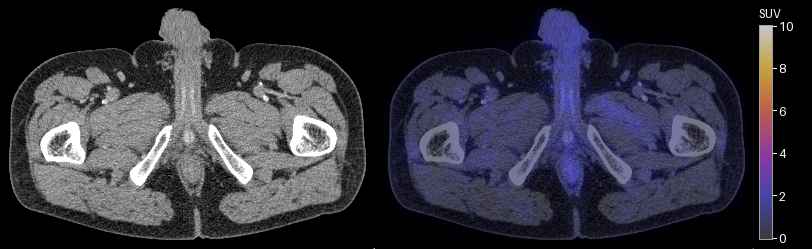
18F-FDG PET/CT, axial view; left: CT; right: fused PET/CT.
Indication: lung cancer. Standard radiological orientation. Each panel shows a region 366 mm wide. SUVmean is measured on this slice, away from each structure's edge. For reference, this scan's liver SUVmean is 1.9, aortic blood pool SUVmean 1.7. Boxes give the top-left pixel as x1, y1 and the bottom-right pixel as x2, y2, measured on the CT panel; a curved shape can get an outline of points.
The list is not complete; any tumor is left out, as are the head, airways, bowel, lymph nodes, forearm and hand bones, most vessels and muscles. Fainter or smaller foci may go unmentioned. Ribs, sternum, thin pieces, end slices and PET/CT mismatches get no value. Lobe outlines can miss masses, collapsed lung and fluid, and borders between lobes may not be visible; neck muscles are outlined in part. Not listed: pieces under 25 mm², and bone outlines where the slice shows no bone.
Pelvic level.
On this slice:
Left gluteus maximus: x1=223 y1=161 x2=338 y2=220; mean SUV 0.5
Right gluteus maximus: x1=35 y1=166 x2=170 y2=222; mean SUV 0.5
Left iliopsoas muscle: x1=280 y1=104 x2=296 y2=120
Left ischiopubic ramus and ischium: outline 211,124 225,145 251,167 247,182 240,182 232,174 215,149 208,134; mean SUV 0.7
Right ischiopubic ramus and ischium: outline 166,126 170,126 167,143 144,182 137,185 129,174 145,159 154,146 155,138; mean SUV 0.7
Left femur: x1=290 y1=115 x2=336 y2=156; mean SUV 0.5
Right femur: x1=40 y1=122 x2=84 y2=163; mean SUV 0.5